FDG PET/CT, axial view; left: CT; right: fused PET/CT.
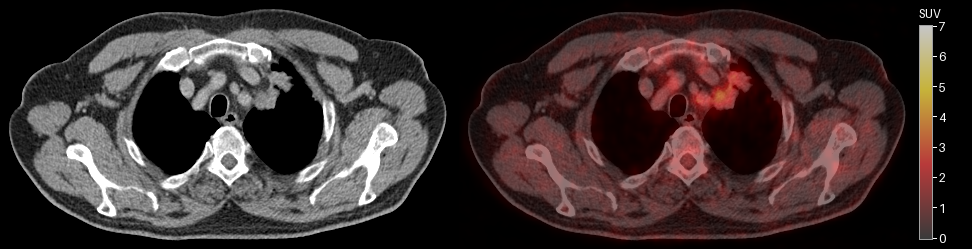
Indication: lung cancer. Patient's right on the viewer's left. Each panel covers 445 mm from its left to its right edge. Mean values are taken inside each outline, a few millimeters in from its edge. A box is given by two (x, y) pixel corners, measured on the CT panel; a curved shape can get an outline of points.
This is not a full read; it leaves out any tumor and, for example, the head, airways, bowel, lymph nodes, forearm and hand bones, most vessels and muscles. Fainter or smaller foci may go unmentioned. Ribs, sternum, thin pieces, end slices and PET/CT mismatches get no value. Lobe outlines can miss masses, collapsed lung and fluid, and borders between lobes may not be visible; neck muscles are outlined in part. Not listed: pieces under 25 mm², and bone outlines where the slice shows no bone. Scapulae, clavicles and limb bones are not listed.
Thoracic level.
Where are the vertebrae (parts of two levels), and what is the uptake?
At (214, 127)-(230, 136) and (205, 133)-(248, 184); SUVmean about 1.5.
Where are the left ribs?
At (258, 47)-(270, 60) and (323, 102)-(333, 141) and (297, 162)-(324, 181).
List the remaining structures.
Right deep back muscles: (189, 174)-(224, 204); SUVmean about 0.8
Sternum: (189, 38)-(247, 61)
Left deep back muscles: (234, 176)-(268, 201); SUVmean about 0.6
Right upper lobe: (134, 73)-(217, 173); SUVmean about 0.3
Left upper lobe: (243, 62)-(322, 172); SUVmean about 0.4
Right ribs: (154, 48)-(182, 70) and (125, 139)-(144, 164) and (202, 143)-(210, 157) and (163, 165)-(194, 187)
There is a focus of increased uptake in the chest, left of the midline (peak SUV 3.5 in this picture), at (257, 91)-(264, 100).